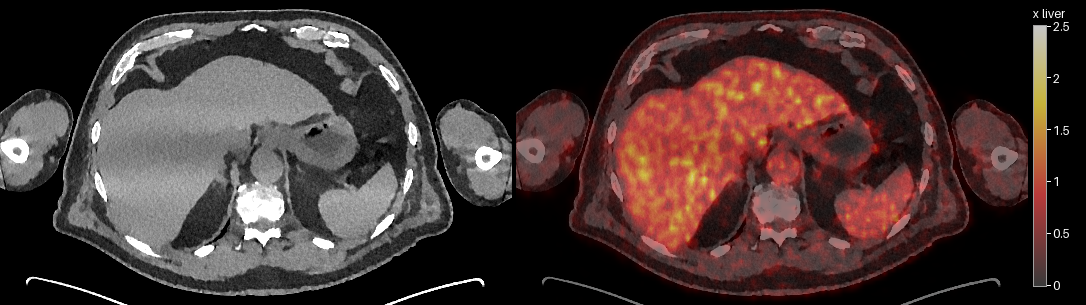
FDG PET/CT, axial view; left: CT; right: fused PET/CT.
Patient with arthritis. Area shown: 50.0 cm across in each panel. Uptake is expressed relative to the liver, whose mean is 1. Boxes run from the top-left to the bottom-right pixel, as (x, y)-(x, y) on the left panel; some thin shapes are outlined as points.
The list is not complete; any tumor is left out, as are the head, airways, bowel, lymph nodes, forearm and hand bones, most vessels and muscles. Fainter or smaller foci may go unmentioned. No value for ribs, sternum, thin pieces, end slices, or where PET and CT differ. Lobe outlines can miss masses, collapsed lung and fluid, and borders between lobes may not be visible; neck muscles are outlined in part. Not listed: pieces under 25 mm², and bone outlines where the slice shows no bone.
The slice passes through the abdomen.
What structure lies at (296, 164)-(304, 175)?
Left adrenal gland.
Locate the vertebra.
At (236, 204)-(283, 221) and (244, 230)-(281, 246).
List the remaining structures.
Left ribs: (380, 66)-(397, 90) and (409, 123)-(416, 144) and (403, 169)-(411, 191) and (371, 214)-(393, 238) and (312, 238)-(333, 248)
Right adrenal gland: (213, 164)-(226, 186)
Left humerus: (476, 147)-(503, 169); mean uptake 0.1 times the liver's
Aorta: (250, 150)-(283, 181); mean uptake 0.7 times the liver's
Right ribs: (111, 54)-(133, 84) and (92, 122)-(99, 142) and (95, 172)-(106, 201) and (126, 236)-(159, 256) and (194, 245)-(214, 256)
Stomach: (270, 115)-(357, 169); mean uptake 0.3 times the liver's
Liver: (98, 55)-(332, 246); mean uptake on this slice 1.0 times the whole liver's mean
Left deep back muscles: (268, 239)-(337, 270); mean uptake 0.3 times the liver's
Spleen: (319, 164)-(398, 236); mean uptake 0.7 times the liver's
Right deep back muscles: (188, 242)-(259, 276); mean uptake 0.3 times the liver's
Right humerus: (0, 138)-(28, 163); mean uptake 0.2 times the liver's